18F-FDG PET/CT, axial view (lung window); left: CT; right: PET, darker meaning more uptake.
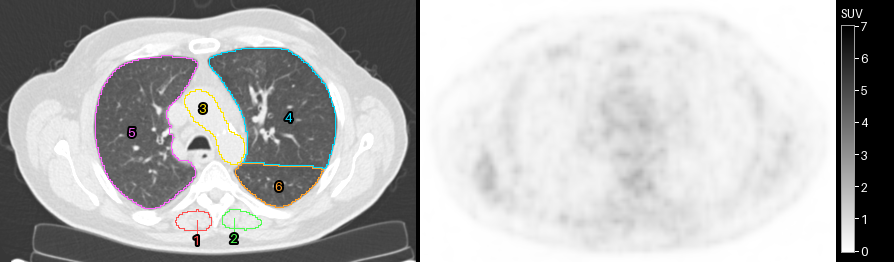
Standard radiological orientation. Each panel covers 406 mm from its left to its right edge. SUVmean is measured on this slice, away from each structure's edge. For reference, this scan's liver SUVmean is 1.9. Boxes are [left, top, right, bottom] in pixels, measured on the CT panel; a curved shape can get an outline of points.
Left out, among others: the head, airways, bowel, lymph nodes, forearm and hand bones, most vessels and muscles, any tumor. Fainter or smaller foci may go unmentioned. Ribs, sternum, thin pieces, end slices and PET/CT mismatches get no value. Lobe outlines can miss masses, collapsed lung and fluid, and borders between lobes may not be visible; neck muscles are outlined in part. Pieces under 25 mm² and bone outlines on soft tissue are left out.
The slice passes through the chest.
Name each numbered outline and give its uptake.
1: right paraspinal muscles, mean SUV 1.1
2: left paraspinal muscles, mean SUV 1.0
3: aorta, mean SUV 1.2, below the liver
4: upper lobe of the left lung, mean SUV 0.5, well below the liver
5: upper lobe of the right lung, mean SUV 0.5, well below the liver
6: lower lobe of the left lung, mean SUV 0.5, well below the liver
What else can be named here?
Left scapula: outline 368,133 372,135 371,146 356,157 349,180 338,193 333,195 335,188 349,175 361,140
Right scapula: outline 62,140 68,145 77,178 96,197 97,204 76,181 68,159 56,152 55,146
Sternum: [189, 38, 219, 53]
Vertebrae (parts of two levels): [196, 162, 232, 190] and [198, 194, 211, 202] and [221, 194, 232, 201] and [198, 200, 232, 225]; mean SUV 1.6
Right ribs: [125, 49, 144, 59] and [95, 165, 121, 202] and [173, 185, 198, 210] and [135, 212, 160, 224]
Left ribs: [269, 40, 283, 45] and [330, 85, 343, 124] and [318, 160, 338, 193] and outline 234,185 259,203 284,212 286,216 274,217 254,212 232,193